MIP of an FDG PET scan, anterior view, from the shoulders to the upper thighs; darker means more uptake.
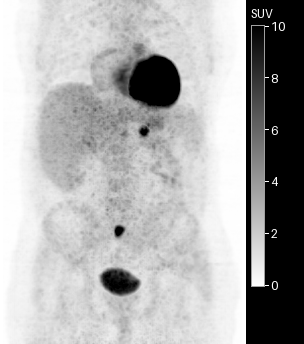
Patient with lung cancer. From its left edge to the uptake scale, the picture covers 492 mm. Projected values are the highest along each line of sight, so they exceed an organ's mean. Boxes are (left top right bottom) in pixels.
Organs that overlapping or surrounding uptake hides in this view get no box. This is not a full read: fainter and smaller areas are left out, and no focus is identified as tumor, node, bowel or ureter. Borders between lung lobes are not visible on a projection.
The heart is at (87 41 182 108), peak above the display maximum of SUV 10. The liver is at (37 84 177 192), around SUV 3.4 as projected. The spleen is at (143 95 203 159), around SUV 2.4 as projected. The left kidney is at (139 130 185 191), SUV up to 5.0 here. Right kidney, (57 129 98 191), SUV up to 6.3 here. Bladder (98 266 141 297): peak above the display maximum of SUV 10.
Focal uptake in the chest, left of the midline, at (151 62 157 73): peak above the display maximum of SUV 10. A focus of increased uptake lies over the spine, at (118 129 128 138); SUV up to 6.0 here.
Further areas of uptake project over the abdomen or pelvis at (113 223 126 239); peak above the display maximum of SUV 10.